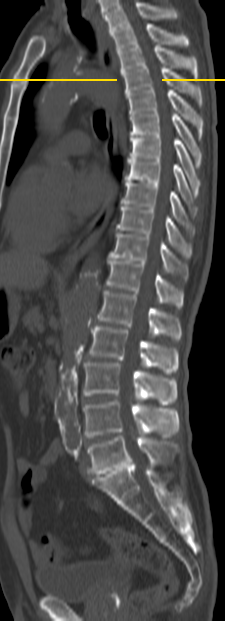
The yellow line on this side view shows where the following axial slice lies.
The slice is at T4.
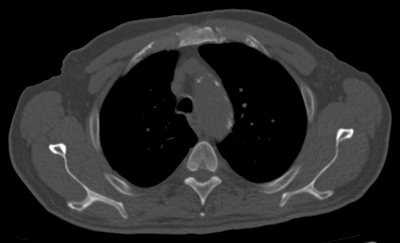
Axial CT, bone window.
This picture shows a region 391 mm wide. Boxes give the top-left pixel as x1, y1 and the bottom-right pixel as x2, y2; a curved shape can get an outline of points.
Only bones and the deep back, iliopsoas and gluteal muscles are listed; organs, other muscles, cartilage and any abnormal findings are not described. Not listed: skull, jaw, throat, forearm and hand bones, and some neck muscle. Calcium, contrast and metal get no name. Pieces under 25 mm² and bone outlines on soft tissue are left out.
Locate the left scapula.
Outline 340,128 350,128 353,133 338,144 335,159 314,183 318,190 330,190 332,194 319,198 302,191 291,195 280,205 284,191 306,185 332,159 336,132.
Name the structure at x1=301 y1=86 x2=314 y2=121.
Left 3rd rib.
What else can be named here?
Left 2nd rib: x1=249 y1=39 x2=269 y2=54
Right 4th rib: x1=105 y1=174 x2=134 y2=195
Left deep back muscles: x1=209 y1=188 x2=240 y2=211
Right deep back muscles: x1=165 y1=188 x2=198 y2=213
Left 4th rib: outline 298,166 295,175 288,184 271,193 261,191 261,185 274,182 290,169
Right 2nd rib: x1=125 y1=54 x2=140 y2=70
Right 3rd rib: x1=90 y1=111 x2=100 y2=150
Right scapula: outline 54,143 66,146 69,170 89,188 120,201 126,217 113,205 98,200 81,210 68,205 69,201 81,200 85,191 66,170 63,158 49,149 49,145
T4 vertebra: x1=187 y1=142 x2=217 y2=171 and x1=184 y1=177 x2=221 y2=204
Sternum: x1=177 y1=27 x2=221 y2=46